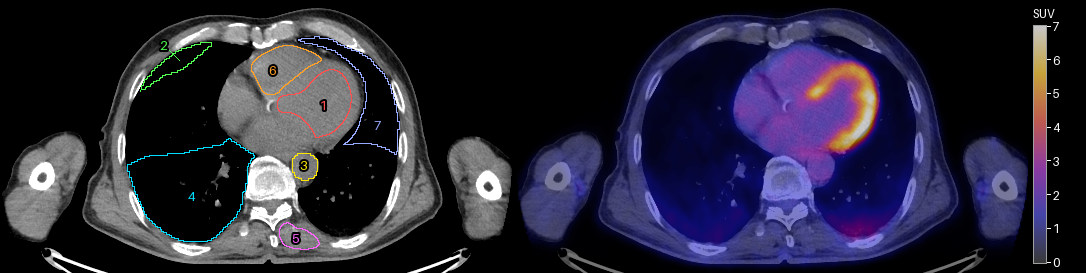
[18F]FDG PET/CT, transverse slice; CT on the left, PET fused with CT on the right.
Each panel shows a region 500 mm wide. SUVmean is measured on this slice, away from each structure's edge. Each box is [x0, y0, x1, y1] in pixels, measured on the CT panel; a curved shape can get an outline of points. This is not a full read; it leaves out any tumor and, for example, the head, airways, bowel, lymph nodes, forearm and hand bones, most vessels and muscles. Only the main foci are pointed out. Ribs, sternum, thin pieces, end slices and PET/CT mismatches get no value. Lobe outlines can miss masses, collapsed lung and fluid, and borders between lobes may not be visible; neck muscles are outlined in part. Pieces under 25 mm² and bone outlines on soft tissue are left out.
Thoracic level.
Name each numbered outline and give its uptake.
1: left ventricle, SUVmean 2.9
2: right upper lobe
3: aorta, SUVmean 2.1
4: right lower lobe, SUVmean 1.1
5: left deep back muscles, SUVmean 0.9
6: right ventricle, SUVmean 2.0
7: left upper lobe, SUVmean 0.6
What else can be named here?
Left lower lobe: [298, 144, 396, 234]; SUVmean 1.1
Right middle lobe: [126, 42, 248, 163]; SUVmean 0.5
Myocardium: outline 321,61 338,61 350,67 361,93 355,123 342,138 328,145 317,143 316,138 334,132 351,108 351,89 343,73 334,68 325,69 300,91 280,95 286,85; SUVmean 5.3
Left atrium: [246, 113, 314, 150]; SUVmean 2.1
Right atrium: [216, 73, 260, 130]; SUVmean 1.9
Right deep back muscles: [225, 224, 268, 249]; SUVmean 0.8
Left humerus: [476, 170, 500, 199]; SUVmean 0.6
Right humerus: [29, 162, 54, 189]; SUVmean 0.5
Sternum: [252, 31, 274, 47]
Vertebrae (parts of three levels): [246, 171, 294, 201] and [278, 204, 289, 210] and [250, 210, 290, 228] and [240, 225, 247, 235] and [271, 235, 276, 246]; SUVmean 1.3
Right ribs: [129, 73, 143, 100] and [118, 135, 124, 163] and [130, 193, 146, 226] and [174, 244, 210, 255]
Left ribs: [353, 42, 364, 52] and [392, 83, 404, 112] and [398, 134, 406, 162] and [385, 180, 398, 217] and [331, 235, 365, 247]